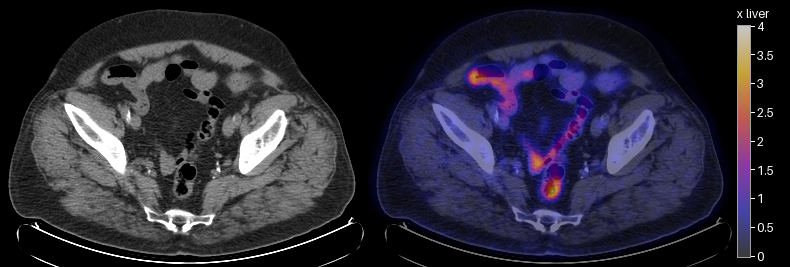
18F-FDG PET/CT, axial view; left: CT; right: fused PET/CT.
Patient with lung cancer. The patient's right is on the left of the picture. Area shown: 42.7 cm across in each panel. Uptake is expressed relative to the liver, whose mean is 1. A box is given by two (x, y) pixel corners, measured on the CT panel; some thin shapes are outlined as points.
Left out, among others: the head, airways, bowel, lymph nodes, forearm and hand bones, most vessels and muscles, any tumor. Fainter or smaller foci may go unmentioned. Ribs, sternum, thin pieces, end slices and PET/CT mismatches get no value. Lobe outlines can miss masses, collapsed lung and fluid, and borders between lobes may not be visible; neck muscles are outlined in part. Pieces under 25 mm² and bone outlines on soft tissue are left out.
Pelvis.
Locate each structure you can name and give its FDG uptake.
Outlined structures:
- Left external iliac artery: (232, 114)-(240, 125)
- Right external iliac artery: (121, 108)-(129, 121)
- Left external iliac vein: (222, 119)-(234, 136)
- Right external iliac vein: (130, 116)-(140, 129)
- Left gluteus maximus: (209, 184)-(320, 239); mean uptake 0.2 times the liver's
- Right gluteus maximus: (55, 179)-(147, 236); mean uptake 0.3 times the liver's
- Left gluteus medius: (253, 124)-(332, 185); mean uptake 0.3 times the liver's
- Right gluteus medius: (35, 115)-(112, 182); mean uptake 0.4 times the liver's
- Left gluteus minimus: outline (301, 116) (307, 117) (311, 124) (290, 148) (262, 166) (263, 160) (283, 141) (292, 123); mean uptake 0.3 times the liver's
- Right gluteus minimus: outline (54, 108) (59, 108) (64, 113) (72, 127) (104, 158) (105, 163) (97, 161) (76, 146) (56, 126) (51, 114); mean uptake 0.4 times the liver's
- Left iliopsoas: (240, 94)-(294, 134); mean uptake 0.3 times the liver's
- Right iliopsoas: (68, 93)-(122, 136); mean uptake 0.5 times the liver's
- Left ilium: (239, 110)-(286, 173); mean uptake 0.5 times the liver's
- Right ilium: outline (65, 104) (85, 113) (119, 141) (125, 156) (123, 173) (115, 169) (98, 150) (82, 138) (66, 112); mean uptake 0.6 times the liver's
- Sacrum: (144, 207)-(213, 231); mean uptake 0.4 times the liver's
Further areas of uptake in the abdomen or pelvis: (101, 70)-(137, 90), (178, 178)-(191, 197) and (164, 153)-(175, 169); brightest of these: peak uptake 3.8 times the liver's mean.